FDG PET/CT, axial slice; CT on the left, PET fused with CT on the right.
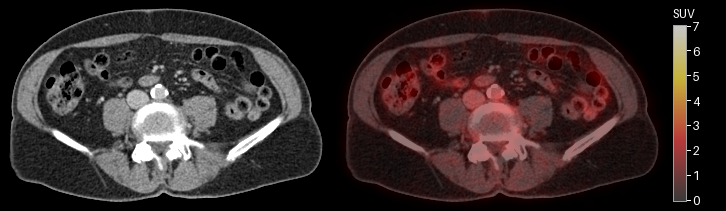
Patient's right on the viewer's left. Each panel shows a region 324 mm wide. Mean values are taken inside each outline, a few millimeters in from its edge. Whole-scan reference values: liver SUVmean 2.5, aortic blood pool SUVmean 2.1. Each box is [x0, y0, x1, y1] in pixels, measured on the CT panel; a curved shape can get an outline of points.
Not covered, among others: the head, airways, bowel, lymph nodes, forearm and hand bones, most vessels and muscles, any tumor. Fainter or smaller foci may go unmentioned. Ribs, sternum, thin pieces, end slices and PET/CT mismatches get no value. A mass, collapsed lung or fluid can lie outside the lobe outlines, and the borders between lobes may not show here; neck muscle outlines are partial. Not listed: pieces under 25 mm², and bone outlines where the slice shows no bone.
Lower abdomen, at the iliac crests.
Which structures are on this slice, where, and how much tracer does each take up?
Anatomy and uptake:
Aorta: [151, 86, 164, 97]
Inferior vena cava: [127, 89, 149, 108]; SUVmean 1.7, below the liver
Left deep back muscles: [168, 152, 221, 188]; SUVmean 0.8
Right deep back muscles: [99, 154, 156, 190]; SUVmean 0.8
Left psoas: [183, 97, 215, 128]; SUVmean 0.6
Right psoas: [103, 98, 130, 133]; SUVmean 0.7
Left ilium: outline 279,115 283,117 281,122 272,131 233,161 228,161 228,152 234,146
Right ilium: [51, 129, 92, 154]
Vertebrae (parts of two levels): [134, 103, 170, 124] and outline 177,126 181,126 182,133 201,143 202,147 191,145 189,157 185,159 178,147 171,148 172,139 147,141 149,150 140,151 138,161 134,161 131,155 145,135 172,132 and [167, 149, 181, 159] and [140, 151, 152, 161]